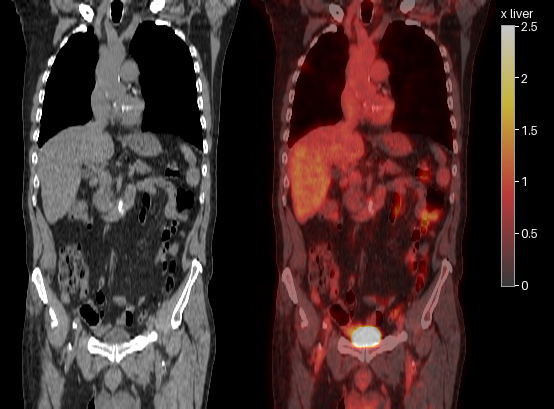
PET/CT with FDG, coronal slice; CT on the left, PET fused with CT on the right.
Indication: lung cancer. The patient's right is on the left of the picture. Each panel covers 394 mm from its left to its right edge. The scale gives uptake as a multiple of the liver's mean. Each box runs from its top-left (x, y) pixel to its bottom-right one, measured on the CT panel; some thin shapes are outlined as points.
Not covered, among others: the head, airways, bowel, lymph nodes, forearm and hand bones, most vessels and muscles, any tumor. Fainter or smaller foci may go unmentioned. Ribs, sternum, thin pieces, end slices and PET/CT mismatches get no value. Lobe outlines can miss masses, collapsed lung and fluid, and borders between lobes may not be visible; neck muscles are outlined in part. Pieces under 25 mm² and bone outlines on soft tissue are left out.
The plane lies in the middle of the trunk.
On this slice:
- Bladder: (104, 328) to (129, 342); peak above the display maximum of 2.5 x liver
- Gallbladder: (82, 172) to (85, 177)
- Liver: (38, 122) to (114, 224); here 1.0 times the whole liver's mean
- Lower lobe of the left lung: (142, 97) to (202, 149); about 0.1 x liver
- Lower lobe of the right lung: outline (73, 109) (79, 109) (80, 112) (91, 112) (91, 118) (85, 121) (84, 124) (67, 124) (66, 127) (60, 127) (39, 146) (38, 140) (43, 122) (52, 119) (53, 116) (59, 116) (60, 112) (72, 112); about 0.2 x liver
- Middle lobe of the right lung: (40, 78) to (94, 124); about 0.2 x liver
- Upper lobe of the left lung: (130, 22) to (195, 118); about 0.1 x liver
- Upper lobe of the right lung: (49, 28) to (97, 77); about 0.2 x liver
- Pancreas: (93, 178) to (112, 211) and (132, 159) to (151, 174); about 0.7 x liver
- Spleen: (182, 144) to (199, 186); about 0.6 x liver
- Stomach with its contents: (128, 131) to (161, 155); about 0.7 x liver
- Right lobe of the thyroid: (103, 0) to (110, 18)
- Heart muscle: outline (135, 100) (141, 100) (144, 106) (141, 121) (139, 124) (122, 124) (122, 119) (124, 122) (131, 122) (137, 115) (138, 106)
- Left atrium: (115, 97) to (133, 118)
- Right atrium: (88, 84) to (110, 121); about 0.9 x liver
- Left ventricle: (124, 103) to (137, 121)
- Aorta: (96, 44) to (124, 96) and (119, 200) to (121, 208); about 0.8 x liver
- Left external iliac or femoral artery: (149, 315) to (153, 321)
- Right external iliac or femoral artery: (72, 318) to (78, 330)
- Right femoral artery: (68, 347) to (70, 352)
- Left external iliac or femoral vein: (146, 318) to (152, 330)
- Right external iliac or femoral vein: (75, 322) to (81, 339)
- IVC: (93, 119) to (106, 133)
- Portal or splenic vein: outline (85, 159) (86, 162) (92, 162) (93, 165) (98, 165) (99, 169) (104, 169) (105, 172) (108, 172) (111, 180) (107, 180) (106, 177) (99, 177) (95, 171) (92, 171) (91, 168) (87, 168) and (128, 165) to (132, 177)
- Pulmonary artery: (119, 62) to (137, 80); about 0.8 x liver
- Left gluteus medius: (195, 284) to (204, 327); about 0.2 x liver
- Left gluteus minimus: (184, 290) to (195, 330); about 0.2 x liver
- Left iliopsoas muscle: outline (187, 275) (186, 286) (170, 315) (170, 327) (180, 340) (180, 346) (177, 355) (168, 355) (165, 343) (155, 327) (155, 318) (160, 306) (163, 305) (165, 300) (173, 296) (173, 293) (179, 289); about 0.3 x liver
- Right iliopsoas muscle: (47, 293) to (69, 349); about 0.4 x liver
- Left iliac bone: outline (194, 259) (199, 262) (201, 271) (198, 272) (190, 287) (186, 305) (183, 306) (181, 312) (180, 324) (178, 327) (173, 327) (171, 318) (186, 289); about 0.4 x liver
- Left pubis: outline (152, 331) (155, 331) (156, 339) (153, 339) (152, 342) (146, 342) (142, 349) (134, 349) (133, 352) (127, 352) (123, 358) (116, 361) (116, 343) (129, 343) (130, 340) (136, 340) (137, 337) (148, 337); about 0.5 x liver
- Right pubis: (88, 340) to (113, 361); about 0.5 x liver
- Right iliac bone: (32, 269) to (47, 302) and (50, 309) to (55, 317)
- Left clavicle: (151, 0) to (163, 11)
- Right clavicle: (80, 6) to (92, 21)
- Right ribs: (73, 25) to (85, 33) and (61, 37) to (66, 46) and (48, 56) to (55, 65) and (42, 72) to (48, 80) and (39, 91) to (43, 102) and (37, 109) to (41, 121) and (33, 131) to (38, 143) and (32, 153) to (36, 164) and (34, 175) to (38, 186)
- Left ribs: (156, 19) to (170, 27) and (175, 31) to (183, 40) and (190, 47) to (195, 55) and (194, 62) to (198, 71) and (196, 81) to (201, 93) and (198, 97) to (202, 108) and (201, 119) to (205, 127) and (203, 140) to (207, 152) and (203, 165) to (205, 174) and (200, 194) to (203, 202)